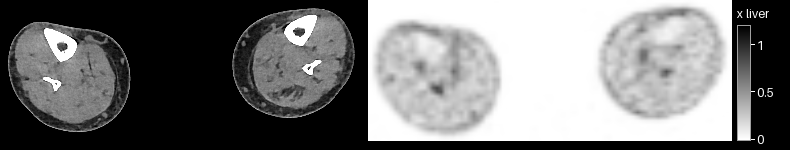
[18F]FDG PET/CT, axial slice; CT on the left, PET in inverted gray scale on the right.
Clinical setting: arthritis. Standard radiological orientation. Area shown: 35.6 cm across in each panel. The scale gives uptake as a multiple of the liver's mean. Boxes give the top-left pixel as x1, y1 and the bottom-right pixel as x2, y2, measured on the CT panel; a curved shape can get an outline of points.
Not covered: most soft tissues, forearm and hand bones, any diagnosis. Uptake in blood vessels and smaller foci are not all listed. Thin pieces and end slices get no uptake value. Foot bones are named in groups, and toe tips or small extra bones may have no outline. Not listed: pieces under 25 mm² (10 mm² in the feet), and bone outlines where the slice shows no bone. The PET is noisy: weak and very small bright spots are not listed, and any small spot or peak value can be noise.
Lower legs.
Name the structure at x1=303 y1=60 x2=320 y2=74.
Left fibula.
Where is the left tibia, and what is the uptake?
At x1=284 y1=13 x2=317 y2=46; mean uptake 0.1 times the liver's.
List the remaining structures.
Right fibula: x1=45 y1=76 x2=61 y2=91
Right tibia: x1=45 y1=27 x2=76 y2=62; mean uptake 0.1 times the liver's